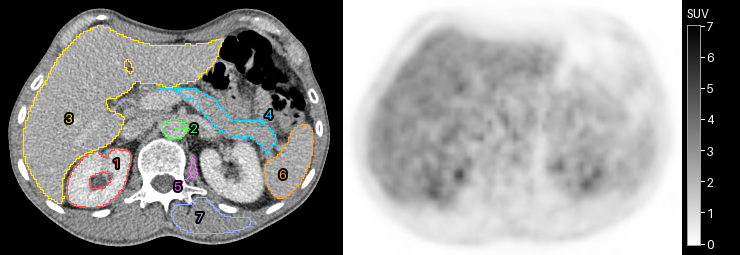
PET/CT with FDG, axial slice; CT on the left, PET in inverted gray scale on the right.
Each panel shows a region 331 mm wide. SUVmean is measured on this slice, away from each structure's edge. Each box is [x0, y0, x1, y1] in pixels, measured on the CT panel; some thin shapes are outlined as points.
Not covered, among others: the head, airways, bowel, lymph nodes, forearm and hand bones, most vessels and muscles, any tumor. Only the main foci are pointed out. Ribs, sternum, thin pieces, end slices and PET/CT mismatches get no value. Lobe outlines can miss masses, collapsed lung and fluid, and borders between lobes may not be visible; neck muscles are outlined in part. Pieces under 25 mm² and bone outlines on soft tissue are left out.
The slice passes through the abdomen.
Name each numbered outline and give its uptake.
1: right kidney, SUVmean about 3.0
2: aorta, SUVmean about 2.4
3: liver, SUVmean about 2.8
4: pancreas, SUVmean about 2.0
5: left psoas
6: spleen, SUVmean about 1.9
7: left deep back muscles, SUVmean about 0.9
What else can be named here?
Left kidney: [200, 142, 263, 201]; SUVmean about 2.7
Stomach: [202, 59, 249, 115]; SUVmean about 1.4
Inferior vena cava: [122, 114, 152, 138]; SUVmean about 2.4
Portal and splenic vein: [140, 90, 186, 109] and [188, 99, 198, 109]; SUVmean about 2.1
Right deep back muscles: [85, 205, 161, 233]; SUVmean about 0.8
Right psoas: [131, 174, 137, 184]
Vertebra: [125, 139, 206, 210]; SUVmean about 2.0
Right ribs: [31, 74, 42, 89] and [19, 107, 26, 121] and [19, 159, 27, 178] and [47, 200, 62, 212] and [93, 210, 109, 216]
Left ribs: [308, 88, 316, 101] and [316, 120, 321, 135] and [302, 168, 313, 186] and [267, 204, 283, 212] and [219, 204, 236, 212]
Increased uptake in or close to the right kidney lies at [113, 171, 118, 178]; peak SUV 4.9 in this picture.